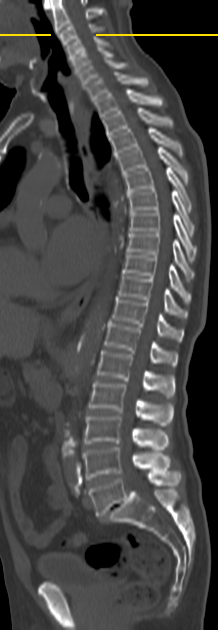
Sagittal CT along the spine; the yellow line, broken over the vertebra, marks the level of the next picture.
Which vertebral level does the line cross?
The slice is at C3.
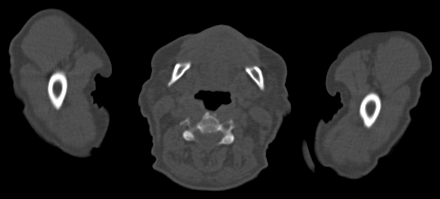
Transverse CT slice, bone window.
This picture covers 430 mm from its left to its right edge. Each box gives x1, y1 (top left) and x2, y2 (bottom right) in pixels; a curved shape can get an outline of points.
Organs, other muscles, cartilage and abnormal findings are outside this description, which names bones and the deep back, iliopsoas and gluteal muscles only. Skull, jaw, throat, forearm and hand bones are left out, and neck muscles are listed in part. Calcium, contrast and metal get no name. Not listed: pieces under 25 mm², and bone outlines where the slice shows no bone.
| Structure | Location |
|---|---|
| C3 vertebra | x1=192 y1=112 x2=234 y2=143 and x1=183 y1=130 x2=194 y2=140 and x1=180 y1=118 x2=189 y2=126 |
| left humerus | x1=359 y1=92 x2=380 y2=128 |
| right humerus | x1=48 y1=70 x2=67 y2=110 |